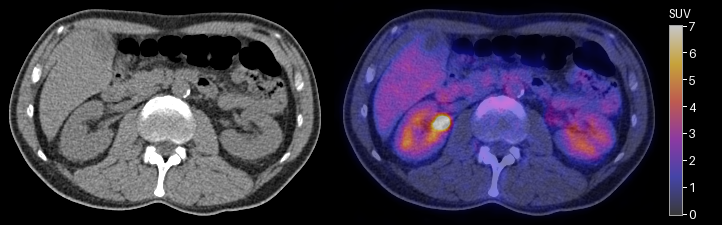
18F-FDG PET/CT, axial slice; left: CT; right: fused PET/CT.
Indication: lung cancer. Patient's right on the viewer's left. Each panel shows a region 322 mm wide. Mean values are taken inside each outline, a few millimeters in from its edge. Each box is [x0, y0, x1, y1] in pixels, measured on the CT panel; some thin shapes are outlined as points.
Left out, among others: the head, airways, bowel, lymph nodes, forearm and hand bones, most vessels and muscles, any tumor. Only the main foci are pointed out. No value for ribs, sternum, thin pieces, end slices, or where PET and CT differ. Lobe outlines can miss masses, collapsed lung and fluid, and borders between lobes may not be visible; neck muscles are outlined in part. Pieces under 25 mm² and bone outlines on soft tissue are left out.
The slice passes through the abdomen.
Outlined structures:
Gallbladder: [93, 34, 114, 57]; SUVmean 1.1, below the liver
Left kidney: [221, 111, 282, 159]; SUVmean 3.0, above the liver
Right kidney: [59, 101, 112, 159]; SUVmean 3.4, above the liver
Liver: [39, 32, 111, 139]; SUVmean 2.3
Pancreas: [126, 71, 154, 91]; SUVmean 1.8, below the liver
Aorta: [172, 80, 189, 96]; SUVmean 1.8, below the liver
Inferior vena cava: [135, 88, 155, 100]
Left deep back muscles: [167, 161, 248, 202]; SUVmean 0.7
Right deep back muscles: [79, 161, 155, 197]; SUVmean 0.7
Left psoas: [195, 112, 217, 153]; SUVmean 0.9
Right psoas: [113, 112, 135, 150]; SUVmean 0.8
Vertebrae (parts of two levels): [141, 95, 191, 117] and [144, 146, 154, 160] and [176, 148, 185, 157] and outline 153,152 160,155 164,163 173,155 180,158 177,163 172,163 166,169 162,180 163,194 160,196 155,194 159,169 157,163 150,162; SUVmean 2.4
Right ribs: [33, 68, 37, 80] and [27, 104, 32, 116] and [38, 151, 45, 159]
Left ribs: [298, 115, 302, 123] and [281, 152, 289, 160]
On PET there is increased uptake at [243, 140, 258, 149], in or next to the left kidney (peak SUV 4.3 in this picture). On PET there is increased uptake at [68, 128, 77, 148], [79, 114, 88, 124] and [93, 113, 116, 142], in or next to the right kidney (brightest of these: peak above SUV 7, the top of the scale).